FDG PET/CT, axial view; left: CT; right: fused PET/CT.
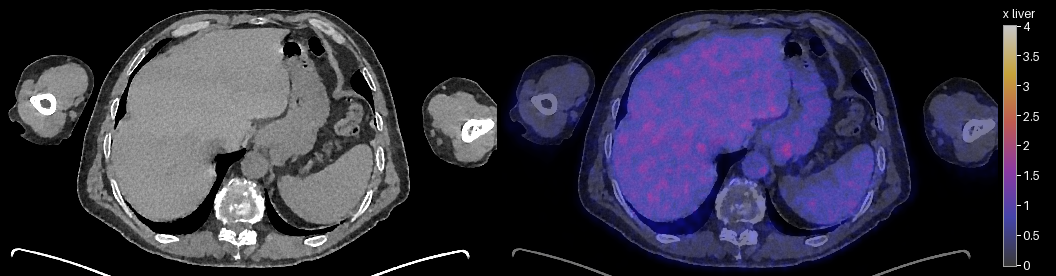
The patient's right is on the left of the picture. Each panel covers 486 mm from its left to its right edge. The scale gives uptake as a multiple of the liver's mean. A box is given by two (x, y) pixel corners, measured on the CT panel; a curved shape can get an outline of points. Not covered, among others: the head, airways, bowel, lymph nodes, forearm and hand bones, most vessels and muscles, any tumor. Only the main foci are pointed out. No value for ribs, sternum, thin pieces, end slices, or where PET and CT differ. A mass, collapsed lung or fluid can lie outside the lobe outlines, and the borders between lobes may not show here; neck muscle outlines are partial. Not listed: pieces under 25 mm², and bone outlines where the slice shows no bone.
Level of the lung bases and upper abdomen.
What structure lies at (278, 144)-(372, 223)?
Spleen, mean uptake 0.8 times the liver's.
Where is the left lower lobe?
Outline (266, 196) (272, 209) (284, 223) (293, 229) (317, 232) (306, 235) (286, 234) (275, 228) (267, 214).
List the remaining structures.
Right deep back muscles: (183, 235)-(232, 255); mean uptake 0.3 times the liver's
Left upper lobe: (352, 71)-(371, 97)
Left humerus: (462, 118)-(495, 142); mean uptake 0.3 times the liver's
Right lower lobe: outline (241, 152) (226, 167) (210, 211) (199, 228) (186, 234) (163, 234) (152, 231) (141, 222) (140, 218) (143, 218) (163, 226) (190, 216) (203, 205) (217, 182) (220, 158) and (115, 87)-(127, 119) and (135, 40)-(165, 70)
Right ribs: (128, 48)-(144, 74) and (111, 98)-(118, 117) and (103, 133)-(110, 157) and (111, 179)-(130, 214) and (156, 235)-(178, 243)
Liver: (112, 27)-(288, 220); mean uptake on this slice 1.0 times the whole liver's mean
Aorta: (241, 152)-(268, 177); mean uptake 0.8 times the liver's
Left deep back muscles: (245, 238)-(302, 258); mean uptake 0.3 times the liver's
Left ribs: (363, 68)-(375, 89) and (376, 113)-(381, 129) and (377, 147)-(384, 169) and (353, 190)-(372, 220) and (304, 235)-(327, 246)
Inferior vena cava: (218, 135)-(226, 142)
Stomach: (257, 38)-(329, 162); mean uptake 0.8 times the liver's
Right humerus: (29, 92)-(56, 116); mean uptake 0.3 times the liver's
Vertebrae (parts of two levels): (220, 227)-(234, 238) and (240, 230)-(256, 243) and (223, 236)-(236, 243) and (241, 238)-(253, 245)